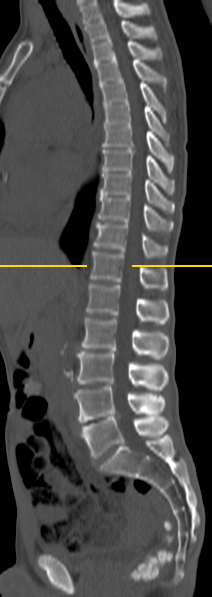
Sagittal CT along the spine; the yellow line, broken over the vertebra, marks the level of the next picture.
The slice is at T12.
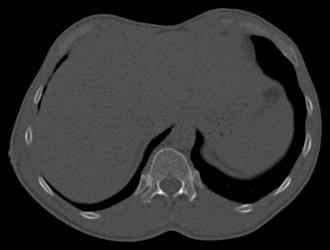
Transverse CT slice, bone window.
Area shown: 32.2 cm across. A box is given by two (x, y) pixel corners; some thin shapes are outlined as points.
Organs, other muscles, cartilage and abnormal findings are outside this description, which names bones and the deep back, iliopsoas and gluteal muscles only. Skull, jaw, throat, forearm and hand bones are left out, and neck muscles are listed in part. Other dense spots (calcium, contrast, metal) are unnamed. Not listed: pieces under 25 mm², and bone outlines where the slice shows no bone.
The T12 vertebra is at (141, 147)-(196, 202). Left 7th rib: (284, 50)-(296, 63). Left 8th rib: (306, 94)-(311, 113). Left 9th rib: (303, 133)-(311, 155). Left 10th rib: (275, 176)-(291, 193). Left 11th rib at (235, 204)-(252, 212). Left 12th rib: (193, 172)-(201, 186). Right 8th rib: (35, 85)-(42, 103). Right 9th rib: (26, 125)-(31, 143). Right 10th rib at (38, 176)-(52, 195). Right 11th rib at (79, 211)-(99, 218). The right 12th rib is at (135, 175)-(147, 193). Left deep back muscles at (175, 198)-(240, 230). The right deep back muscles are at (104, 201)-(165, 229).